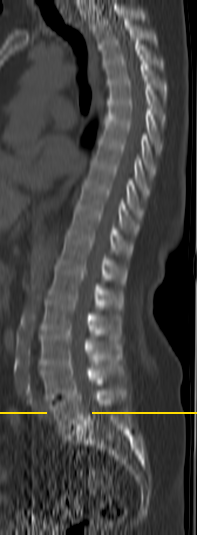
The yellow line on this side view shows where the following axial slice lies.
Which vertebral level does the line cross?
Level: L5.
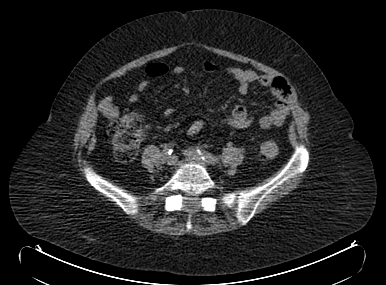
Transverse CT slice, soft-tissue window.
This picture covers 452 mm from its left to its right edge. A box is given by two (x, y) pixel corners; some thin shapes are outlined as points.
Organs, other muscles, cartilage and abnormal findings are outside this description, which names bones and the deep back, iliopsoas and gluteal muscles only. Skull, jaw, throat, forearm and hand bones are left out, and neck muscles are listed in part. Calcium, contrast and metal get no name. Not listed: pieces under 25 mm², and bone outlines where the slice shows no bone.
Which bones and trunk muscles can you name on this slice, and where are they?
| Structure | Location |
|---|---|
| L5 | (156, 164)-(213, 192) and (169, 200)-(180, 210) |
| left iliac bone | outline (298, 147) (303, 147) (307, 153) (304, 170) (267, 193) (251, 217) (242, 223) (237, 217) (241, 193) (269, 183) (286, 167) |
| right iliac bone | outline (88, 171) (133, 197) (136, 212) (127, 213) (114, 200) (94, 187) (86, 177) |
| sacrum | (202, 198)-(215, 208) and (223, 194)-(234, 204) |
| left paraspinal muscles | (194, 215)-(233, 235) |
| right paraspinal muscles | (139, 207)-(184, 235) |
| left gluteus medius | outline (293, 176) (299, 178) (297, 187) (281, 199) (260, 209) (265, 198) |
| left psoas muscle | (219, 147)-(242, 170) |
| right psoas muscle | (142, 146)-(162, 171) |